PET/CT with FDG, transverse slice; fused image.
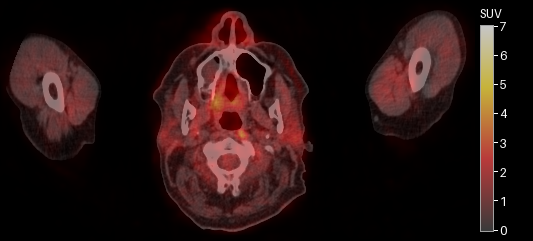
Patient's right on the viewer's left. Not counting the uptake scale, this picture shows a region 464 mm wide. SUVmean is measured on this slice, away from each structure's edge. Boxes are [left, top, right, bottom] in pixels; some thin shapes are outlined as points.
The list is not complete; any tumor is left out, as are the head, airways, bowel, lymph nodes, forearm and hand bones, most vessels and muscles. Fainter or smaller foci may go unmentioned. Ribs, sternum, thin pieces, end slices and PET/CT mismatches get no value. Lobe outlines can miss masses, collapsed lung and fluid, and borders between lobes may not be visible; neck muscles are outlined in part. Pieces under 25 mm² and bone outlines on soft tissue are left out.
Level of the upper cervical spine.
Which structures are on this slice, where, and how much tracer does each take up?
Anatomy and uptake:
- Left humerus: [408, 47, 430, 92]; SUVmean about 0.9
- Right humerus: [43, 71, 63, 112]; SUVmean about 0.7
- Cervical vertebrae (parts of two levels): [204, 137, 248, 195] and [242, 141, 254, 153] and [266, 145, 272, 152]; SUVmean about 1.2
There is a focus of increased uptake at the level of the upper neck, right of the midline, in front of the spine (peak SUV 3.8 in this picture), at [210, 91, 223, 112]. Focal uptake at the level of the upper neck, near the midline, in front of the spine, at [227, 95, 239, 104]: peak SUV 3.5 in this picture.